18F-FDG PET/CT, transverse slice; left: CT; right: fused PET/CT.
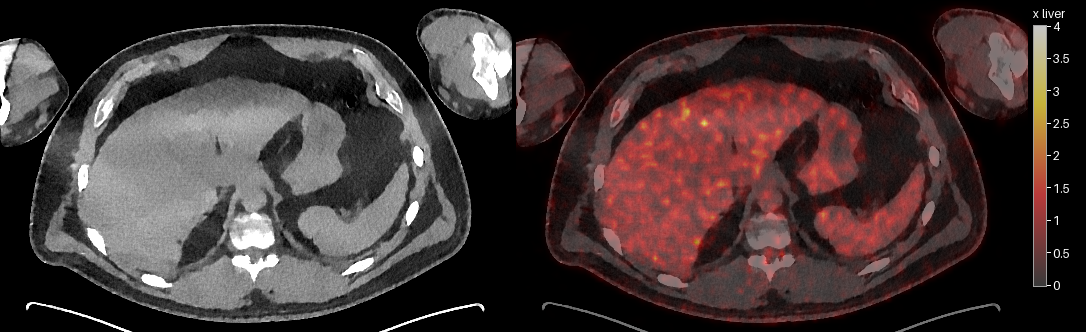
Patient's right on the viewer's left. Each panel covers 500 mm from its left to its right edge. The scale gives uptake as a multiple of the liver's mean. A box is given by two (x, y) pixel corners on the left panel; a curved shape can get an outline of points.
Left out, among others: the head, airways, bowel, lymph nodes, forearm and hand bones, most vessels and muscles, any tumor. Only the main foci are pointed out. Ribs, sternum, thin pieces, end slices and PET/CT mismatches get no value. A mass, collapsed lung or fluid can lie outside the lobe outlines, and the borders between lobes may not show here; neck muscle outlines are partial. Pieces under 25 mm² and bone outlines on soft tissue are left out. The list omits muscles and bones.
Abdomen.
On this slice:
- Right adrenal gland: (209, 190)-(226, 211)
- Liver: (87, 78)-(309, 272); here 1.0 times the whole liver's mean
- Spleen: (298, 164)-(409, 255); mean uptake 0.9 times the liver's
- Stomach: (284, 101)-(346, 192); mean uptake 0.8 times the liver's
- Aorta: (241, 184)-(266, 211); mean uptake 0.7 times the liver's
- Inferior vena cava: (215, 170)-(235, 186); mean uptake 0.7 times the liver's
- Portal and splenic vein: (206, 132)-(214, 152)